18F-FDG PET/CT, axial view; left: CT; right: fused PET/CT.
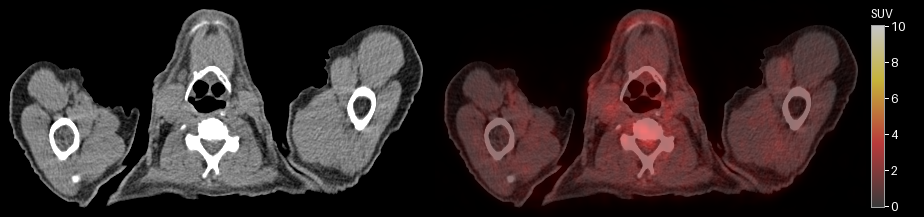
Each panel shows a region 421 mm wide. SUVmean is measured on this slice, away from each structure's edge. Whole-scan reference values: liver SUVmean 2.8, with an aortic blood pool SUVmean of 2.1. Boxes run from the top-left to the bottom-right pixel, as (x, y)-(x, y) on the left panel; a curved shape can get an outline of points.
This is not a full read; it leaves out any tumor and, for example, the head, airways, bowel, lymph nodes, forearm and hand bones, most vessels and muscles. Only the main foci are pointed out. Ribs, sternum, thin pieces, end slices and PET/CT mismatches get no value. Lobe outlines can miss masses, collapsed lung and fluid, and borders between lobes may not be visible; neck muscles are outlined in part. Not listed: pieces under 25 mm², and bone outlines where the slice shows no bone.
The slice passes through the middle of the neck.
Anatomy and uptake:
Left deep back muscles (part): (221, 157)-(237, 176)
Right deep back muscles (part): (184, 161)-(197, 174)
Left humerus: (348, 86)-(375, 130); SUVmean about 0.9
Right humerus: (50, 118)-(78, 160); SUVmean about 0.9
Right scapula: (72, 176)-(78, 182)
Cervical vertebrae (parts of two levels): (199, 118)-(223, 134) and outline (199, 126) (207, 135) (218, 135) (226, 128) (229, 137) (238, 137) (237, 148) (226, 150) (218, 157) (217, 173) (212, 167) (205, 176) (203, 174) (209, 165) (206, 157) (197, 148) (189, 148) (186, 142) (187, 134) (199, 136); SUVmean about 2.1